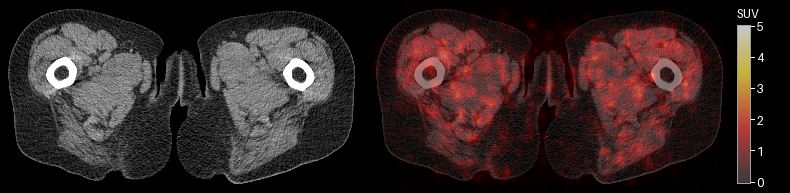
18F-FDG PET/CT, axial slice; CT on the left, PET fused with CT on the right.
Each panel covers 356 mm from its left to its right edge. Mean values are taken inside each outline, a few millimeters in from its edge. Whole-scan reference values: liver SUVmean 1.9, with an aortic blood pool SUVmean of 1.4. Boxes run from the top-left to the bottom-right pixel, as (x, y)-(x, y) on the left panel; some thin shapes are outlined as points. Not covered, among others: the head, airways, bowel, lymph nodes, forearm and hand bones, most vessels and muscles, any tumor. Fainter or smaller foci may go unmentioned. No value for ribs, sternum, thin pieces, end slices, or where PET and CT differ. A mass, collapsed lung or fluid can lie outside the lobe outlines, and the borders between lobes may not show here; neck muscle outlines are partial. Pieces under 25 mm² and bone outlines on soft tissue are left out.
Level of the upper thighs, below the pelvic bones.
Outlined structures:
- Left gluteus maximus: (234, 107)-(300, 170); SUVmean about 0.9
- Right gluteus maximus: (59, 111)-(104, 162); SUVmean about 0.6
- Left femur: (283, 58)-(314, 90); SUVmean about 0.4
- Right femur: (46, 57)-(76, 88); SUVmean about 0.8